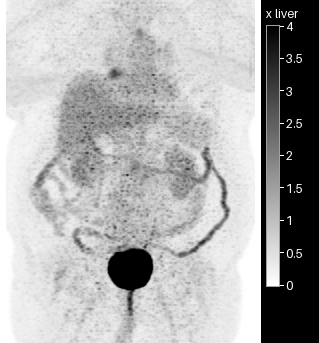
FDG PET maximum intensity projection (MIP), seen from the front, shoulders to thighs, in inverted gray scale.
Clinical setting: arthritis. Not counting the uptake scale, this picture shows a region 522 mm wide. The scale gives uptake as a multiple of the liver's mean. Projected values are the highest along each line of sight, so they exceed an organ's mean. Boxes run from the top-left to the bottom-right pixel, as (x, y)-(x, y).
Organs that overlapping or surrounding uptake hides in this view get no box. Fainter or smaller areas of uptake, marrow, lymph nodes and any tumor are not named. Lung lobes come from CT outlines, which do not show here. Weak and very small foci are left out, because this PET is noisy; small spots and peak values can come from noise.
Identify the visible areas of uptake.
From top to bottom:
Liver: (53, 69)-(170, 160); around 1.6 on the scale as projected
Spleen: (160, 100)-(213, 151); around 1.1 on the scale as projected
Right kidney: (67, 141)-(104, 189); up to 3.1 x liver
Left kidney: (161, 143)-(199, 201); up to 3.1 x liver
Bladder: (106, 243)-(153, 294); peak above the display maximum of 4 x liver
There is a focus of increased uptake in or next to an arm or hand (up to 3.0 x liver), at (108, 65)-(122, 79). A focus of increased uptake lies in or next to an arm or hand, at (134, 27)-(143, 38); up to 2.1 x liver.
Further increased uptake at (177, 173)-(229, 258), (201, 156)-(211, 181), (34, 171)-(44, 187) and (72, 235)-(83, 249) (highest among them: up to 3.4 x liver) lies outside the named organs, though on this projection it may overlap them. There is also increased uptake at (126, 290)-(134, 316) on this projection (up to 3.9 x liver).